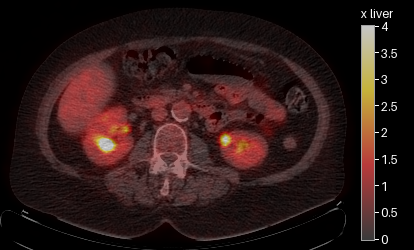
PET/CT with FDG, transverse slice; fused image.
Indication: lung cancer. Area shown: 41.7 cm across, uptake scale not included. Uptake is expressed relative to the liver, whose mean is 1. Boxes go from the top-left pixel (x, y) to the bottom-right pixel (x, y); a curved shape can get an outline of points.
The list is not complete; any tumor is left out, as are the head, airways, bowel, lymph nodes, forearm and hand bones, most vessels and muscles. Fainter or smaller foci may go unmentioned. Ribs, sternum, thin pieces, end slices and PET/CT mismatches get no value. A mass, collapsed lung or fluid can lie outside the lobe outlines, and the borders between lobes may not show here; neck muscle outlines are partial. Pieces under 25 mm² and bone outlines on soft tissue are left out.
The slice passes through the abdomen.
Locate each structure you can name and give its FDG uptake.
| Structure | Location | Uptake |
|---|---|---|
| left kidney | (221, 130) to (267, 168) | mean uptake 1.2 times the liver's |
| right kidney | (83, 108) to (133, 164) | mean uptake 1.7 times the liver's |
| liver | (57, 60) to (115, 132) | mean uptake on this slice 1.0 times the whole liver's mean |
| pancreas | (161, 89) to (183, 98) | - |
| aorta | (171, 100) to (190, 121) | mean uptake 0.7 times the liver's |
| inferior vena cava | (152, 108) to (166, 120) | - |
| left deep back muscles | (171, 173) to (224, 205) | mean uptake 0.3 times the liver's |
| right deep back muscles | (109, 171) to (158, 203) | mean uptake 0.3 times the liver's |
| left psoas | (190, 135) to (210, 164) | mean uptake 0.2 times the liver's |
| right psoas | (130, 134) to (148, 161) | mean uptake 0.3 times the liver's |
| vertebrae (parts of two levels) | (147, 123) to (203, 177) and (156, 165) to (164, 172) and (171, 167) to (179, 174) and (161, 180) to (168, 195) | mean uptake 0.6 times the liver's |
On PET there is increased uptake at (220, 133) to (230, 146) and (238, 141) to (247, 151), in or next to the left kidney (highest among them: peak over 4 x liver, where the scale ends). Increased uptake in or close to the right kidney lies at (94, 135) to (116, 152) and (122, 126) to (128, 132); brightest of these: peak over 4 x liver, where the scale ends.